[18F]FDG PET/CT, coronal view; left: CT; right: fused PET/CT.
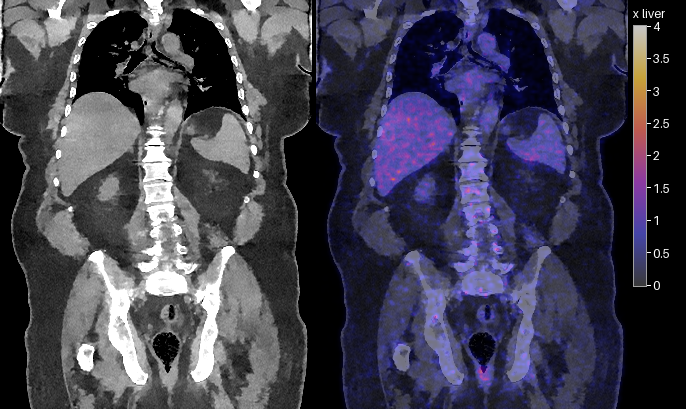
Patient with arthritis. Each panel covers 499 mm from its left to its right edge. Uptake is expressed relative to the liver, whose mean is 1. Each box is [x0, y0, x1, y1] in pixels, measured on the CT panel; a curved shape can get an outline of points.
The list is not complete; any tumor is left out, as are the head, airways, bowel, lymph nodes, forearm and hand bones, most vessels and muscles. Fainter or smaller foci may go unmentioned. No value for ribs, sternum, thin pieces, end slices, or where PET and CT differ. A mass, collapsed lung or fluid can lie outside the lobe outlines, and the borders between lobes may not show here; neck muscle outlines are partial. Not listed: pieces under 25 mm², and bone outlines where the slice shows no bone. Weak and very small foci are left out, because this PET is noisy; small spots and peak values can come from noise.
The plane lies in the back part of the trunk.
Structures:
- Right adrenal gland: [128, 145, 132, 152]
- Left kidney: [212, 174, 213, 179]
- Right kidney: [97, 175, 118, 199]
- Liver: [58, 91, 139, 195]; mean uptake on this slice 1.0 times the whole liver's mean
- Left lower lobe: [184, 65, 243, 118]; mean uptake 0.2 times the liver's
- Right lower lobe: outline 107,65 115,65 114,73 117,76 126,76 127,88 139,95 143,113 141,122 132,105 121,102 116,95 107,90 87,90 74,98 79,74 91,69 103,69; mean uptake 0.2 times the liver's
- Left upper lobe: [168, 9, 232, 74]; mean uptake 0.2 times the liver's
- Right upper lobe: [79, 13, 145, 72]; mean uptake 0.2 times the liver's
- Spleen: [191, 113, 249, 172]; mean uptake 0.8 times the liver's
- Stomach: [187, 125, 193, 132]
- Left atrium: [136, 71, 167, 94]; mean uptake 0.9 times the liver's
- Aorta: [164, 99, 181, 135] and [161, 33, 179, 53]; mean uptake 0.8 times the liver's
- Pulmonary artery: [174, 51, 192, 65]
- Left gluteus maximus: [241, 315, 276, 408]; mean uptake 0.2 times the liver's
- Right gluteus maximus: [79, 394, 90, 408]; mean uptake 0.1 times the liver's
- Left gluteus medius: [223, 255, 260, 337]; mean uptake 0.2 times the liver's
- Right gluteus medius: [66, 264, 98, 345]; mean uptake 0.3 times the liver's
- Left gluteus minimus: [223, 326, 227, 329]
- Right gluteus minimus: [96, 295, 109, 342]; mean uptake 0.2 times the liver's
- Left psoas: [174, 190, 198, 250]; mean uptake 0.4 times the liver's
- Left iliacus: [204, 261, 217, 280]; mean uptake 0.4 times the liver's
- Right psoas: [129, 195, 144, 249]; mean uptake 0.3 times the liver's
- Right iliopsoas: [104, 258, 129, 288]; mean uptake 0.3 times the liver's
- Left hip bone: outline 226,245 233,246 235,252 229,256 228,262 221,271 221,280 218,288 218,308 214,316 217,334 211,350 213,354 212,365 209,374 205,378 194,380 191,371 196,368 201,335 208,315 202,304 203,296 206,286 214,283 218,277 222,263 222,249; mean uptake 0.4 times the liver's
- Right ilium, acetabulum and ischium: outline 95,250 100,251 104,270 114,288 117,290 125,289 128,298 125,319 131,335 135,359 142,372 146,373 144,383 135,383 128,375 124,368 121,353 108,338 107,331 112,298 108,293 104,280 96,272 91,260 88,259 88,256; mean uptake 0.5 times the liver's
- Sacrum: [146, 279, 186, 294] and [196, 290, 201, 298]; mean uptake 0.6 times the liver's
- Right femur: [77, 344, 92, 370]; mean uptake 0.2 times the liver's
- Left scapula: [241, 0, 260, 10]; mean uptake 0.5 times the liver's
- Right scapula: [49, 0, 64, 18]; mean uptake 0.2 times the liver's
- Vertebrae (parts of 11 levels): [145, 0, 160, 8] and [151, 9, 160, 19] and [152, 125, 158, 128] and [149, 130, 160, 134] and [146, 138, 162, 143] and [142, 145, 167, 159] and [143, 163, 170, 179] and [143, 181, 173, 202] and [147, 204, 173, 223] and [173, 224, 181, 233] and [149, 226, 158, 235] and [141, 241, 160, 254] and [177, 244, 186, 252] and [138, 256, 156, 270] and [177, 260, 195, 272] and [149, 264, 183, 278]; mean uptake 0.7 times the liver's
- Right ribs: [106, 10, 118, 14] and [87, 23, 95, 28] and [77, 38, 84, 45] and [73, 55, 79, 63] and [70, 71, 75, 82] and [70, 88, 75, 97] and [65, 105, 69, 115] and [61, 128, 64, 137] and [56, 150, 60, 158] and [53, 179, 57, 185] and [68, 206, 71, 210]
- Left ribs: [191, 9, 203, 13] and [216, 23, 222, 28] and [225, 39, 231, 47] and [230, 56, 236, 67] and [236, 74, 241, 82] and [238, 90, 243, 99] and [243, 105, 248, 114] and [247, 124, 251, 133] and [251, 146, 256, 154] and [253, 171, 258, 177] and [244, 196, 248, 202]